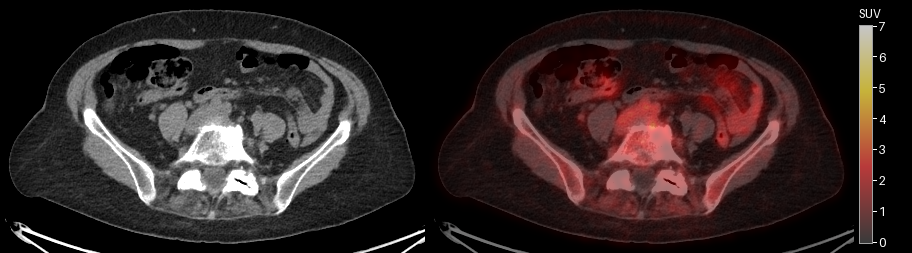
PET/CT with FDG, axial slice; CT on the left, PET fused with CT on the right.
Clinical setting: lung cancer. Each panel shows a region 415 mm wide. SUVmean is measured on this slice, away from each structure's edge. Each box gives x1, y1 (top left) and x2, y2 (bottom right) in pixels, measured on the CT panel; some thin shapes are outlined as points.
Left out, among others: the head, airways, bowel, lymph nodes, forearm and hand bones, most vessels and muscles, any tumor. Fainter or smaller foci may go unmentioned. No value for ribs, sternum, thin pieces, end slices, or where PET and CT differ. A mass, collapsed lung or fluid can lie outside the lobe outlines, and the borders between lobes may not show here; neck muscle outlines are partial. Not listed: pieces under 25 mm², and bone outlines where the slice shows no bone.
Lower abdomen, at the iliac crests.
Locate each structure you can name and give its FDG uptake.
Anatomy and uptake:
- Left common iliac artery: x1=220 y1=102 x2=231 y2=115
- Right common iliac artery: x1=211 y1=98 x2=220 y2=109
- Left common iliac vein: x1=212 y1=111 x2=224 y2=119
- Right common iliac vein: x1=186 y1=107 x2=209 y2=133; SUVmean 2.5
- Left deep back muscles: x1=221 y1=196 x2=270 y2=219; SUVmean 1.1
- Right deep back muscles: x1=161 y1=186 x2=208 y2=218; SUVmean 1.1
- Left gluteus medius: outline 338,147 346,150 340,164 319,183 300,190 300,184 309,172; SUVmean 0.7
- Right gluteus medius: outline 85,132 100,140 123,163 131,179 130,186 109,174 89,154 83,145; SUVmean 0.8
- Left psoas: x1=252 y1=114 x2=283 y2=142; SUVmean 0.8
- Left iliopsoas: x1=295 y1=155 x2=305 y2=162
- Right psoas: x1=159 y1=105 x2=186 y2=140; SUVmean 0.8
- Left ilium: outline 344,120 349,123 346,139 302,177 287,206 279,211 275,197 281,176 315,154; SUVmean 1.6
- Right ilium: outline 86,108 93,111 121,147 151,171 154,196 148,203 140,198 126,164 86,124; SUVmean 1.4
- Vertebra: x1=174 y1=126 x2=254 y2=166 and x1=184 y1=176 x2=204 y2=189 and x1=227 y1=180 x2=249 y2=193; SUVmean 2.0